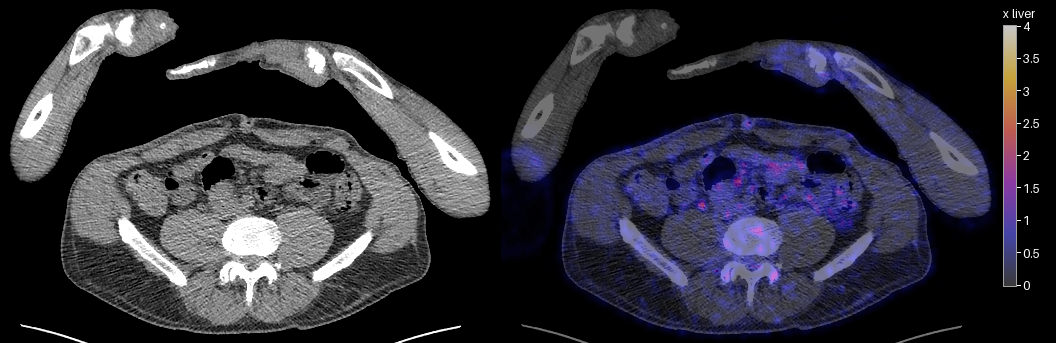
[18F]FDG PET/CT, axial view; CT on the left, PET fused with CT on the right.
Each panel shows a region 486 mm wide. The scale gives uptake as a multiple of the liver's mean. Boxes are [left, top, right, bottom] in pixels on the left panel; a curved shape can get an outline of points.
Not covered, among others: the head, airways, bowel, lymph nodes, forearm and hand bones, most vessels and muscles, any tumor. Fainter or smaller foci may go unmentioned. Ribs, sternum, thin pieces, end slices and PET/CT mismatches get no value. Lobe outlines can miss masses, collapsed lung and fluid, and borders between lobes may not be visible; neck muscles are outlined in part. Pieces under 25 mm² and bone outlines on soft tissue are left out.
Lower abdomen, at the iliac crests.
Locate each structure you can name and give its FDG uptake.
The left common iliac artery is at [240, 194, 255, 207]. Right common iliac artery: [209, 185, 230, 207]. Left common iliac vein: [236, 207, 244, 212]. Right common iliac vein, [214, 199, 235, 216], mean uptake 0.7 times the liver's. Left deep back muscles, [257, 277, 315, 319], mean uptake 0.2 times the liver's. Right deep back muscles, [186, 274, 244, 321], mean uptake 0.2 times the liver's. Right gluteus medius at [136, 256, 159, 275]. Left psoas [279, 208, 330, 261]: mean uptake 0.2 times the liver's. Right psoas, [160, 210, 219, 261], mean uptake 0.2 times the liver's. Left ilium outline 368,230 372,238 347,266 321,281 313,281 314,271 342,253: mean uptake 0.5 times the liver's. Right ilium, outline 122,216 127,217 157,253 181,271 185,284 177,286 153,262 123,241 119,233, mean uptake 0.5 times the liver's. Vertebrae (parts of two levels) [223, 217, 281, 255] and [220, 263, 235, 281] and [265, 263, 276, 278] and outline 236,265 242,265 248,273 253,273 264,265 272,281 269,283 265,275 257,278 252,287 252,298 248,301 248,285 244,278 236,275 226,281 226,277 229,278: mean uptake 0.5 times the liver's.